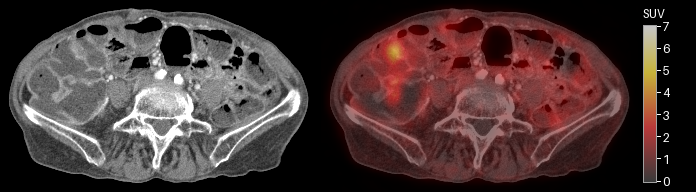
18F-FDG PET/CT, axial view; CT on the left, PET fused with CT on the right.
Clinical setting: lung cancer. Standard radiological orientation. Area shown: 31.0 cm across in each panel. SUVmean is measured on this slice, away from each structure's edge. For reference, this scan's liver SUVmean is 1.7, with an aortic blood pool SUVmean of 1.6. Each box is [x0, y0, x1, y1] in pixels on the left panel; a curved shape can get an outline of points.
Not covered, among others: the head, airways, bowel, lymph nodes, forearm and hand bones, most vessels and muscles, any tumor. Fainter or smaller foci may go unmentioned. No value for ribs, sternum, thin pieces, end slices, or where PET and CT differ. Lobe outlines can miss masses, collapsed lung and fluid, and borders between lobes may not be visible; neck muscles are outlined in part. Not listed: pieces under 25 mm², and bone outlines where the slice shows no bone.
Lower abdomen, at the iliac crests.
| Structure | Location | Uptake |
|---|---|---|
| left common iliac artery | [174, 75, 184, 84] | - |
| right common iliac artery | [154, 70, 164, 78] | - |
| left iliac vein | [163, 79, 170, 83] | - |
| right iliac vein | [136, 78, 148, 86] | - |
| left deep back muscles | [165, 144, 207, 178] | SUVmean about 0.7 |
| right deep back muscles | [108, 141, 151, 178] | SUVmean about 0.7 |
| left gluteus medius | [242, 119, 281, 146] | - |
| right gluteus medius | [48, 130, 78, 151] | - |
| left psoas | [200, 79, 222, 109] | SUVmean about 1.2 |
| right psoas | [108, 81, 130, 106] | SUVmean about 1.1 |
| left ilium | outline 291,88 296,88 299,93 298,109 292,115 280,115 266,121 245,135 233,147 227,160 216,166 212,164 209,156 220,136 250,124 272,110 | SUVmean about 0.8 |
| right ilium | outline 23,104 52,121 96,139 104,153 104,161 97,166 88,161 82,148 73,140 45,124 29,120 | SUVmean about 0.9 |
| vertebra | outline 154,87 163,92 179,93 186,101 188,96 191,117 210,125 210,132 194,131 172,138 156,167 152,161 156,152 145,135 138,129 129,132 114,127 116,122 131,114 137,95 | SUVmean about 0.8 |